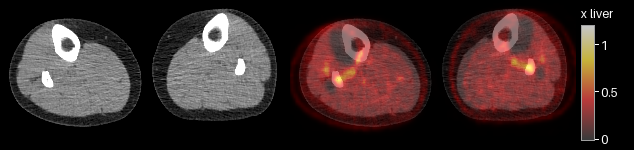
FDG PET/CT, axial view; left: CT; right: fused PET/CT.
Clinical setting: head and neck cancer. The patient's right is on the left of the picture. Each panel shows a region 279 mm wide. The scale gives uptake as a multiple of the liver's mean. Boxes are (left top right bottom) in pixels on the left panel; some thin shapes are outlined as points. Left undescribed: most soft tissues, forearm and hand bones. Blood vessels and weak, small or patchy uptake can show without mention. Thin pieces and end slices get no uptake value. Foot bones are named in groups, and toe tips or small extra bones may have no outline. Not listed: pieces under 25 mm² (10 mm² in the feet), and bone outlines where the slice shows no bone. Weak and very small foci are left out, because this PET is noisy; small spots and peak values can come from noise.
The slice passes through the lower legs.
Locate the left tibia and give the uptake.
At (202 13 228 52); mean uptake 0.2 times the liver's.
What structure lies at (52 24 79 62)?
Right tibia, mean uptake 0.2 times the liver's.
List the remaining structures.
Left fibula: (235 59 244 75)
Right fibula: (41 71 52 87)